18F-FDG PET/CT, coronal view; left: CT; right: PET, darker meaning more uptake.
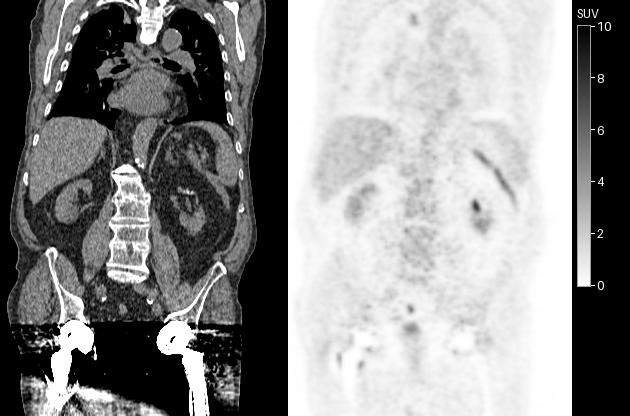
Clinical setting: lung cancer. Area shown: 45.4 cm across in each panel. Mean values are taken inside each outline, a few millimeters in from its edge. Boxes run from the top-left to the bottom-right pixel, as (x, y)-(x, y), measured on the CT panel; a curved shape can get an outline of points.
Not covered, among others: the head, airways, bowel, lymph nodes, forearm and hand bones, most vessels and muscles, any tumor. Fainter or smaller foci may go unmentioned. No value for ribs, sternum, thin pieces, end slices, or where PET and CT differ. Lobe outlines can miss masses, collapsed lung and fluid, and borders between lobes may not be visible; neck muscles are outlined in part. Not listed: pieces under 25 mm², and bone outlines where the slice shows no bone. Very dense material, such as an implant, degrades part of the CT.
The plane lies in the middle of the trunk.
Left adrenal gland: (165, 146)-(177, 164). The right adrenal gland is at (97, 146)-(105, 160). The urinary bladder is at (117, 324)-(128, 334). Left kidney (179, 206)-(204, 231): SUVmean 3.1. The right kidney is at (55, 178)-(91, 222), SUVmean 2.5. The liver is at (28, 118)-(105, 203), SUVmean 2.1. The left lower lobe is at (172, 103)-(227, 125), SUVmean 0.4. The right lower lobe is at (49, 58)-(119, 128), SUVmean 0.6. Left upper lobe, (169, 9)-(224, 108), SUVmean 0.7. Right upper lobe, (73, 6)-(135, 61), SUVmean 0.7. Pancreas at (191, 157)-(203, 166). The spleen is at outline (195, 122) (215, 124) (229, 137) (237, 165) (234, 185) (226, 185) (220, 181) (216, 170) (216, 154) (219, 144) (204, 128) (192, 125), SUVmean 1.8. Stomach: (173, 133)-(180, 138). Left atrium (120, 73)-(165, 111): SUVmean 1.6. Aorta (132, 118)-(156, 168) and (162, 30)-(180, 50): SUVmean 1.8. The left iliac artery is at (151, 289)-(158, 295). The left iliac vein is at (133, 283)-(149, 293), SUVmean 1.3. The left external iliac vein is at (153, 302)-(161, 314), SUVmean 1.1. Right iliac vein: (96, 285)-(105, 295). Portal and splenic vein: (188, 152)-(194, 158). Pulmonary artery (169, 51)-(189, 63): SUVmean 1.5. Left gluteus medius (216, 277)-(231, 321): SUVmean 0.8. The right gluteus medius is at (19, 257)-(48, 323), SUVmean 0.8. Left gluteus minimus (202, 289)-(215, 325): SUVmean 0.6. Right gluteus minimus (50, 289)-(59, 321): SUVmean 0.7. Left iliopsoas outline (155, 221) (160, 233) (166, 236) (174, 247) (180, 285) (183, 283) (193, 285) (210, 268) (210, 274) (204, 286) (197, 292) (197, 295) (194, 296) (190, 303) (179, 310) (169, 310) (167, 308) (166, 298) (158, 284) (155, 270) (153, 269) (151, 225): SUVmean 0.9. Right psoas, (83, 199)-(111, 274), SUVmean 0.9. Right iliopsoas, (57, 259)-(81, 293), SUVmean 0.8. Left hip bone, outline (217, 260) (224, 266) (225, 273) (221, 274) (207, 290) (197, 317) (197, 323) (187, 324) (191, 330) (189, 333) (182, 329) (172, 329) (166, 335) (163, 344) (158, 346) (157, 335) (165, 323) (164, 320) (170, 313) (182, 311) (194, 301) (198, 292) (207, 284), SUVmean 1.3. The right hip bone is at outline (47, 247) (54, 247) (56, 251) (55, 269) (59, 282) (71, 294) (81, 300) (82, 314) (93, 335) (92, 344) (95, 350) (95, 357) (91, 353) (83, 351) (84, 343) (79, 336) (73, 336) (72, 334) (63, 336) (60, 334) (59, 294) (53, 282) (47, 259) (43, 254), SUVmean 1.1. Sacrum, (107, 270)-(140, 282), SUVmean 1.9. The left femur is at (156, 322)-(208, 415), SUVmean 0.3. Right femur, (45, 324)-(93, 413), SUVmean 0.3. The left scapula is at outline (225, 0) (228, 2) (235, 0) (237, 2) (236, 21) (243, 45) (243, 59) (241, 61) (239, 61) (236, 50) (235, 17) (224, 5), SUVmean 1.1. The right scapula is at outline (64, 0) (74, 1) (70, 1) (64, 9) (58, 32) (57, 48) (50, 64) (48, 81) (45, 83) (43, 79) (46, 58) (56, 42), SUVmean 1.2. The vertebrae (parts of 9 levels) are at (139, 0)-(145, 1) and (159, 0)-(168, 3) and (139, 2)-(164, 25) and (140, 24)-(159, 40) and (142, 39)-(152, 42) and (115, 163)-(135, 171) and (112, 174)-(149, 201) and (111, 197)-(150, 220) and (109, 221)-(149, 246) and (106, 244)-(147, 271), SUVmean 2.2. Right ribs at (96, 0)-(138, 8) and (80, 11)-(86, 20) and (73, 26)-(78, 35) and (65, 43)-(70, 51) and (60, 60)-(67, 70) and (55, 81)-(60, 91) and (45, 103)-(49, 115) and (33, 135)-(37, 145) and (24, 172)-(26, 183). Left ribs: (164, 6)-(172, 14) and (205, 13)-(213, 23) and (219, 36)-(223, 44) and (222, 52)-(227, 63) and (224, 71)-(229, 81) and (225, 92)-(230, 100) and (227, 112)-(232, 125) and (236, 142)-(241, 153) and (239, 169)-(241, 179) and (239, 206)-(243, 211).
Increased uptake in or close to the left kidney lies at (184, 201)-(191, 213) and (189, 221)-(192, 226); brightest of these: peak SUV 7.8 in this picture.
Focal uptake at the edge of the pancreas, at (190, 154)-(199, 162): peak SUV 5.1 in this picture. There is a focus of increased uptake in the chest, right of the midline, next to the right upper lobe (peak SUV 3.7 in this picture), at (123, 15)-(127, 23).
There is also increased uptake at (206, 171)-(219, 188) and (120, 307)-(124, 310) (highest among them: peak SUV 5.5 in this picture), outside the named organs.